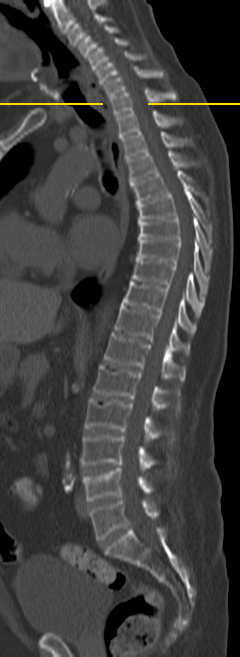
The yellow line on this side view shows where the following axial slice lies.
The slice is at T1.
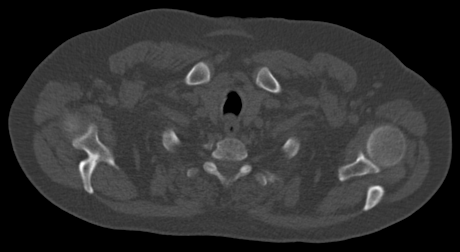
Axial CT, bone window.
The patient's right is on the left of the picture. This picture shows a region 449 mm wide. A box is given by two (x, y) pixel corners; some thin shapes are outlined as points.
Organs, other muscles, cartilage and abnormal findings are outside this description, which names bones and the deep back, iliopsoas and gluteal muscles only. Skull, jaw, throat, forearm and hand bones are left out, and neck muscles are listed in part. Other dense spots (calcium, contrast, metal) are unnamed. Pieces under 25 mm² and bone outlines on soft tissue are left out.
| Structure | Location |
|---|---|
| T1 vertebra | (212, 138)-(246, 160) and outline (204, 164) (215, 167) (227, 179) (231, 179) (239, 170) (249, 169) (250, 167) (251, 169) (245, 175) (239, 175) (226, 188) (217, 175) (204, 169) (202, 166) |
| part of T2 | (256, 173)-(266, 184) and (187, 169)-(197, 175) and (241, 165)-(249, 169) and (206, 162)-(215, 166) |
| left 1st rib | (282, 139)-(298, 158) |
| left 2nd rib | (265, 171)-(276, 181) |
| right 1st rib | (162, 132)-(179, 149) |
| left clavicle | (256, 68)-(281, 92) |
| right clavicle | (184, 62)-(210, 84) |
| left humerus | (364, 124)-(406, 168) |
| right humerus | (63, 113)-(85, 139) |
| left scapula | (338, 148)-(381, 181) and (363, 183)-(384, 209) |
| right scapula | (71, 123)-(114, 192) |
| left deep back muscles | (233, 179)-(265, 208) |
| right deep back muscles | (186, 176)-(218, 203) |